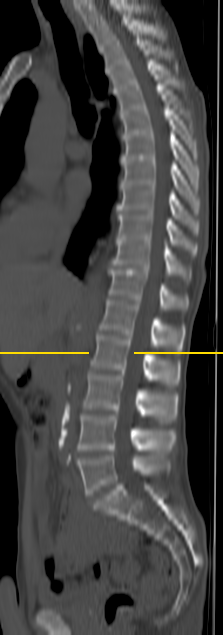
Sagittal CT along the spine; the yellow line, broken over the vertebra, marks the level of the next picture.
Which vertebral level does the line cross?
The slice is at L2.
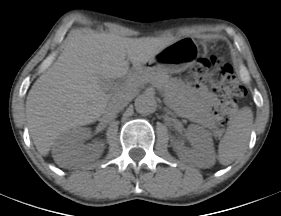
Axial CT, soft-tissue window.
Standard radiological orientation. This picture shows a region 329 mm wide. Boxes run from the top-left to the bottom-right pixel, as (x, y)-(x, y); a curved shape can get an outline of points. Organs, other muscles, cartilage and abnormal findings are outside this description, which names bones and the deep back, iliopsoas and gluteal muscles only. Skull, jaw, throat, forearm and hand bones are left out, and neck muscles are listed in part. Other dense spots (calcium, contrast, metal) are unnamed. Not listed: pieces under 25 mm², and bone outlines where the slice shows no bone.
Structures:
- L2: outline (133, 120) (144, 120) (151, 126) (154, 136) (152, 152) (174, 166) (157, 162) (152, 169) (145, 162) (139, 164) (146, 152) (135, 146) (127, 152) (133, 163) (129, 162) (122, 170) (113, 162) (102, 167) (122, 154) (121, 130) (126, 123)
- Left rib 10: (255, 94)-(262, 105)
- Left rib 11: (250, 132)-(255, 147)
- Left rib 12: (215, 167)-(230, 175)
- Right rib 10: (20, 78)-(28, 95)
- Right rib 11: (23, 129)-(28, 145)
- Right rib 12: (49, 165)-(62, 174)
- Left paraspinal muscles: (143, 166)-(200, 196)
- Right paraspinal muscles: (70, 168)-(132, 196)
- Left psoas muscle: (156, 125)-(166, 153)
- Right psoas muscle: (107, 127)-(118, 155)